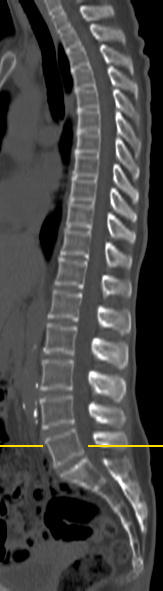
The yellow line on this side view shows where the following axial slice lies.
The slice is at L5.
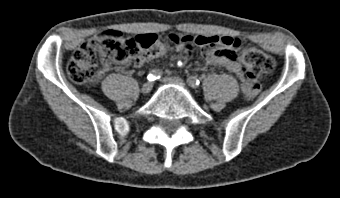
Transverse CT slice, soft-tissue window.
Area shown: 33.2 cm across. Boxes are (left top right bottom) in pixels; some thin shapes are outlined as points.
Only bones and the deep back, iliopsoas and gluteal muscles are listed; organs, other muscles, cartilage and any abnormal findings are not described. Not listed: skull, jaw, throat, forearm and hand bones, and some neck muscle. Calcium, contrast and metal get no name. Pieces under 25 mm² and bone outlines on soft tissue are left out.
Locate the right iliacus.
At (70 86 102 108).
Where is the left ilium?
Outline 287,43 294,44 302,52 303,77 275,95 246,121 240,151 226,160 223,144 227,124 239,113 259,104 280,83 286,71.
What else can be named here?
Right ilium: outline 53,33 60,36 57,65 63,82 84,103 109,116 109,128 117,146 112,162 96,152 98,141 89,113 38,68 39,52
Right deep back muscles: (121 139 163 172)
Left psoas: (203 75 235 105)
Left deep back muscles: (175 143 218 172)
Right gluteus medius: outline 41,76 85,113 94,130 91,143 76,134 47,103 39,88
Right psoas: (103 75 138 105)
Left gluteus medius: outline 292,84 299,86 285,111 263,134 246,142 244,133 250,119
Sacrum: (115 116 128 135)
Right gluteus maximus: (78 144 91 152)
Left iliacus: (232 106 248 114)
L5 vertebra: (138 84 211 122) and outline 181,129 189,140 172,147 169,153 171,162 166,166 164,163 167,147 158,142 150,143 147,138 156,130 160,130 171,139